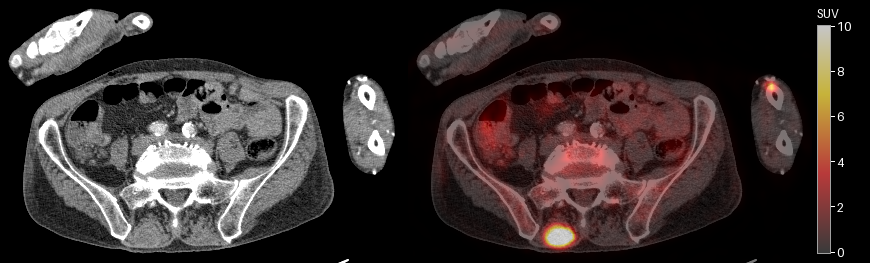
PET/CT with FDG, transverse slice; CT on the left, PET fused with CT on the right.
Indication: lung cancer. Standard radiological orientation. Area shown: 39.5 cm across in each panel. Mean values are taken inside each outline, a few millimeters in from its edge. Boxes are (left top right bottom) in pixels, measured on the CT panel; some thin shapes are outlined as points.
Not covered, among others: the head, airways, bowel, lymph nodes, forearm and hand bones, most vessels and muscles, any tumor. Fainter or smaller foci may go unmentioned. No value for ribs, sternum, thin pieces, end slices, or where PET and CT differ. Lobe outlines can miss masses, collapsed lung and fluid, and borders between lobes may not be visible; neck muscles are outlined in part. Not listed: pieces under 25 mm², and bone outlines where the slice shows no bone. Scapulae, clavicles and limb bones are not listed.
Pelvis.
The left iliac artery is at (182 123 196 136). The right iliac artery is at (148 122 167 136). Left iliac vein at (189 137 210 148) and (163 132 184 139). Right iliac vein: (132 136 151 153). Left deep back muscles (183 214 216 244): SUVmean about 0.5. The right deep back muscles are at (131 211 170 245), no mean, as the focus overlaps it. Left gluteus medius, outline 308,126 315,136 315,151 301,181 264,215 249,219 249,211 260,192 285,167, SUVmean about 0.6. The right gluteus medius is at outline 43,157 90,197 101,212 101,222 69,204 55,190 43,168, SUVmean about 0.4. Left psoas, (216 134 242 164), SUVmean about 0.8. The left iliacus is at (240 165 270 176). Right psoas, (109 140 127 167), SUVmean about 0.8. The left hip bone is at outline 289,96 299,97 307,106 298,141 284,162 255,192 242,216 241,232 228,242 217,227 220,217 240,180 264,174 282,155 288,130 286,99, SUVmean about 1.1. The right hip bone is at outline 49,119 58,126 62,150 71,167 115,197 122,216 130,225 124,239 112,235 102,209 89,192 48,155 40,142 39,131, SUVmean about 1.2. The sacrum is at (120 171 238 213), SUVmean about 1.3. The vertebra is at (137 140 208 173), SUVmean about 2.5.
A focus of increased uptake lies in the right deep back muscles, at (136 224 166 247); peak over SUV 10, where the scale ends.
There is also increased uptake at (359 82 366 91) (peak SUV 6.6 in this picture), outside the named organs.